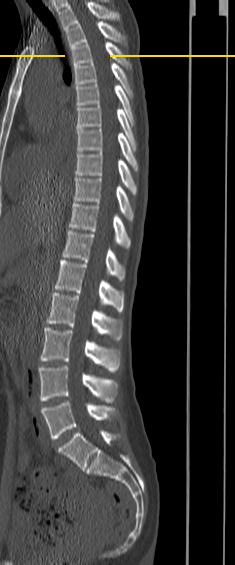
The yellow line on this side view shows where the following axial slice lies.
The line crosses the T4 vertebral body.
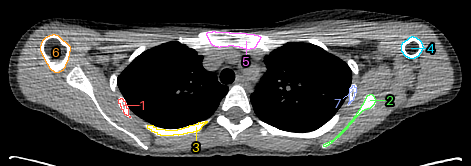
Axial CT, soft-tissue window.
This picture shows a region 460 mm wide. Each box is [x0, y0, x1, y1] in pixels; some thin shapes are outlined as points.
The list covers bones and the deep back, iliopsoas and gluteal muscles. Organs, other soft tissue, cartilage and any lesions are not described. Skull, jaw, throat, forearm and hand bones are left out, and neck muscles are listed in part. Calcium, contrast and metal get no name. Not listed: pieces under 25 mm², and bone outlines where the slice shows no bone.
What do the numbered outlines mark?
1: right 4th rib
2: left scapula
3: right 5th rib
4: left humerus
5: sternum
6: right humerus
7: left 4th rib
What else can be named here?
T4 vertebra: [223, 85, 250, 112] and [217, 118, 251, 137]
Part of T5: [241, 118, 250, 121]
Left 2nd rib: [309, 39, 327, 49]
Left 3rd rib: [348, 61, 357, 74]
Left 5th rib: outline 334,116 337,118 331,128 314,137 273,134 259,123 259,121 267,124 281,132 310,133 327,124
Right 2nd rib: [129, 47, 143, 60]
Right 3rd rib: [111, 76, 116, 89]
Right scapula: outline 77,67 90,83 94,97 105,115 135,136 146,148 106,119 88,95 67,81 67,75
Left deep back muscles: [238, 129, 267, 146]
Right deep back muscles: [201, 127, 230, 143]